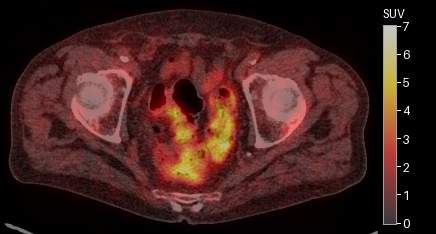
[18F]FDG PET/CT, axial slice; PET fused with CT.
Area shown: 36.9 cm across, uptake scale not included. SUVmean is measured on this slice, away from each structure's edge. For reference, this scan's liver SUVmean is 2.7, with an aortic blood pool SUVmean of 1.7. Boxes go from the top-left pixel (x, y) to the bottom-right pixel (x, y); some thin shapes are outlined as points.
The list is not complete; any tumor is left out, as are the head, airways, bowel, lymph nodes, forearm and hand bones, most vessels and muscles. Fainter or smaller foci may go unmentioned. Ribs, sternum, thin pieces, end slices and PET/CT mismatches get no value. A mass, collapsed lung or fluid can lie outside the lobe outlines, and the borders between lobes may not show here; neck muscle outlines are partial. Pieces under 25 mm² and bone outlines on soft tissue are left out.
The slice passes through the pelvis.
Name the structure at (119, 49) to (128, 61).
Right external iliac or femoral artery.
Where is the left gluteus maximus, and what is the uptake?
Outline (340, 142) (347, 146) (347, 159) (344, 168) (336, 175) (294, 182) (241, 204) (231, 201) (234, 191) (264, 176) (282, 160) (299, 154) (315, 154); SUVmean 0.9.
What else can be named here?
Right external iliac or femoral vein: (126, 59) to (138, 75)
Right ilium and acetabulum: (74, 69) to (131, 142); SUVmean 1.1
Left ilium and acetabulum: (242, 72) to (305, 147); SUVmean 1.2
Left gluteus medius: (309, 86) to (352, 150); SUVmean 0.8
Right femur: (81, 85) to (102, 107)
Left gluteus minimus: outline (317, 79) (327, 82) (327, 104) (318, 121) (304, 136) (288, 142) (286, 140) (313, 107); SUVmean 1.1
Sacrum: (152, 189) to (221, 210)
Left external iliac or femoral vein: (236, 62) to (247, 79)
Left external iliac or femoral artery: (246, 52) to (258, 64)
Left femur: (269, 89) to (292, 110)
Right gluteus minimus: outline (54, 86) (58, 98) (81, 123) (82, 130) (74, 130) (63, 124) (49, 107) (49, 92); SUVmean 1.1
Right iliopsoas: (68, 46) to (119, 67); SUVmean 1.1
Right gluteus medius: (23, 91) to (59, 145); SUVmean 1.0
Left iliopsoas: (254, 51) to (307, 73); SUVmean 1.3
Right gluteus maximus: outline (35, 146) (68, 149) (98, 157) (147, 189) (150, 198) (140, 198) (124, 188) (88, 176) (37, 167) (31, 156); SUVmean 0.8
There is increased uptake outside the named organs at (204, 106) to (232, 158) (peak SUV 6.4 in this picture). Uptake is also increased at (172, 149) to (199, 180), (177, 125) to (190, 142) and (169, 109) to (178, 119) (highest among them: peak SUV 5.8 in this picture).